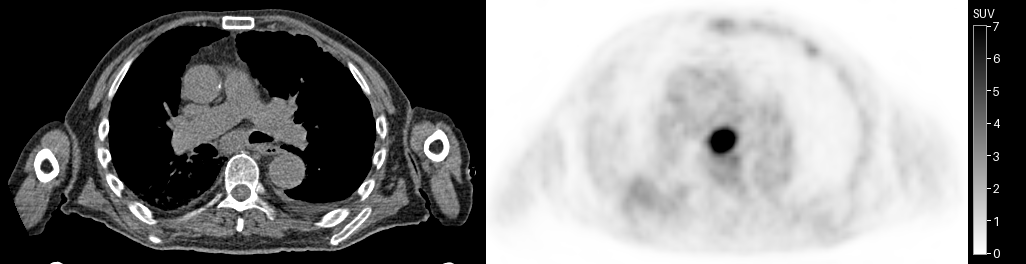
18F-FDG PET/CT, axial view; CT on the left, PET in inverted gray scale on the right.
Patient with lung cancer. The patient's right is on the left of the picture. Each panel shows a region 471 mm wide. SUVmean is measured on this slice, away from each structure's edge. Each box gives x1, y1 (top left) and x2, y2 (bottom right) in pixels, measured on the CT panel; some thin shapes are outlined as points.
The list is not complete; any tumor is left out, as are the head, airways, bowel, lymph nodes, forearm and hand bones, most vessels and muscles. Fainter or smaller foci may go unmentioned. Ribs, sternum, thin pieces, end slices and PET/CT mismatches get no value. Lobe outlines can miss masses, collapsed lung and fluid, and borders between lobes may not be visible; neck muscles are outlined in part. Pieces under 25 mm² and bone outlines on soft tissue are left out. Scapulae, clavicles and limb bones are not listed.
Chest.
Outlined structures:
- Left lower lobe: x1=284 y1=142 x2=369 y2=212 and x1=284 y1=146 x2=294 y2=152; SUVmean 0.6
- Right lower lobe: x1=112 y1=149 x2=221 y2=203; SUVmean 1.1
- Left upper lobe: x1=236 y1=32 x2=374 y2=155; SUVmean 0.5
- Right upper lobe: x1=109 y1=27 x2=228 y2=154; SUVmean 0.5
- Aorta: x1=182 y1=66 x2=220 y2=101 and x1=269 y1=152 x2=305 y2=188; SUVmean 1.7
- Pulmonary artery: outline 233,69 246,72 255,95 303,130 303,141 289,143 281,140 259,128 251,118 244,117 191,148 179,149 175,145 173,138 179,129 224,98 224,78; SUVmean 1.7
- Left deep back muscles: x1=246 y1=212 x2=286 y2=234; SUVmean 1.0
- Right deep back muscles: x1=193 y1=210 x2=234 y2=231; SUVmean 0.9
- Sternum: x1=222 y1=16 x2=254 y2=28
- Vertebrae (parts of two levels): outline 242,153 257,164 254,192 274,210 272,218 255,206 240,211 232,206 218,208 218,204 229,195 227,164 233,156 and x1=236 y1=218 x2=241 y2=231; SUVmean 2.5
- Right ribs: x1=109 y1=62 x2=129 y2=97 and x1=99 y1=119 x2=108 y2=140 and x1=99 y1=149 x2=111 y2=166 and x1=107 y1=175 x2=123 y2=195 and x1=188 y1=197 x2=217 y2=217 and x1=132 y1=204 x2=155 y2=223
- Left ribs: x1=350 y1=66 x2=369 y2=92 and x1=376 y1=118 x2=385 y2=138 and x1=373 y1=150 x2=385 y2=168 and x1=358 y1=181 x2=372 y2=200 and x1=315 y1=210 x2=346 y2=226
Focal uptake in the chest, near the midline, next to the pulmonary artery and the spine, at x1=220 y1=125 x2=252 y2=157: peak above SUV 7, the top of the scale.